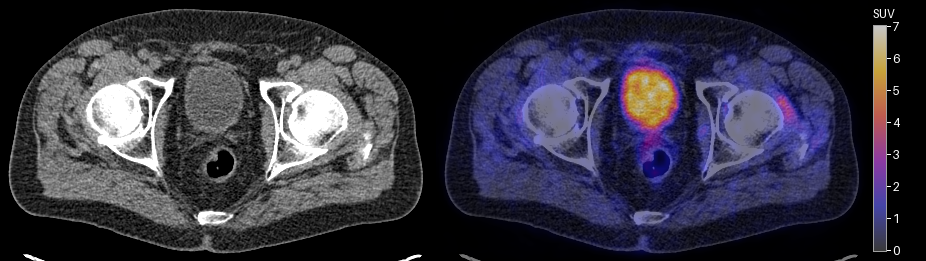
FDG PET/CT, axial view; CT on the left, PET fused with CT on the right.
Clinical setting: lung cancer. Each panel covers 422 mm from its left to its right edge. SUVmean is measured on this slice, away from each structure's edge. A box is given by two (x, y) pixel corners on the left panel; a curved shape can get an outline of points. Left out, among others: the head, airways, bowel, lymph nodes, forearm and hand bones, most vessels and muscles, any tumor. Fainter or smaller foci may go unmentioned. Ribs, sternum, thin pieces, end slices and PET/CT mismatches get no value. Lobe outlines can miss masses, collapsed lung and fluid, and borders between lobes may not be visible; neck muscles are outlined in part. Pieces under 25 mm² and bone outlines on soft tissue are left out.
Pelvic level.
Structures:
- Bladder: (185, 63)-(242, 131); peak above the display maximum of SUV 7
- Left external iliac or femoral artery: (290, 54)-(301, 66)
- Right external iliac or femoral artery: (138, 50)-(149, 59)
- Left external iliac or femoral vein: (278, 60)-(289, 72)
- Right external iliac or femoral vein: (148, 56)-(160, 69)
- Left gluteus maximus: (241, 163)-(391, 226); mean SUV 0.7
- Right gluteus maximus: (39, 154)-(183, 226); mean SUV 0.7
- Right gluteus medius: (34, 88)-(70, 153); mean SUV 0.9
- Right gluteus minimus: outline (70, 100) (70, 112) (75, 126) (97, 147) (84, 146) (68, 136) (64, 127) (64, 108)
- Left iliopsoas muscle: (291, 59)-(337, 84); mean SUV 0.9
- Right iliopsoas muscle: (99, 50)-(141, 75); mean SUV 0.9
- Left pelvic bone around the acetabulum: outline (259, 80) (292, 82) (301, 88) (292, 99) (293, 102) (297, 99) (292, 106) (288, 102) (284, 107) (284, 127) (289, 131) (289, 122) (290, 130) (296, 136) (326, 150) (309, 161) (281, 170) (269, 179) (265, 171) (275, 146) (275, 120) (261, 95); mean SUV 0.5
- Right pelvic bone around the acetabulum: (101, 77)-(174, 172); mean SUV 0.5
- Coccyx or lowest sacrum: (198, 211)-(230, 224); mean SUV 0.6
- Left femur: (288, 89)-(349, 147) and (357, 131)-(372, 161); mean SUV 0.5
- Right femur: (85, 82)-(142, 137); mean SUV 0.5